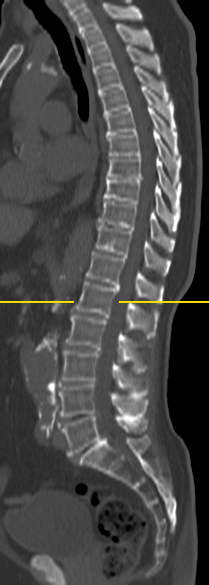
The yellow line on this side view shows where the following axial slice lies.
The line runs through the body of L1.
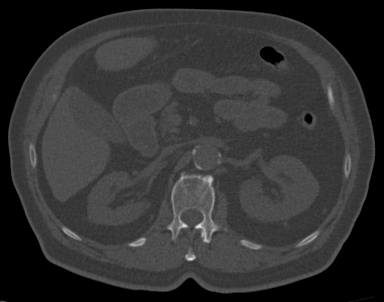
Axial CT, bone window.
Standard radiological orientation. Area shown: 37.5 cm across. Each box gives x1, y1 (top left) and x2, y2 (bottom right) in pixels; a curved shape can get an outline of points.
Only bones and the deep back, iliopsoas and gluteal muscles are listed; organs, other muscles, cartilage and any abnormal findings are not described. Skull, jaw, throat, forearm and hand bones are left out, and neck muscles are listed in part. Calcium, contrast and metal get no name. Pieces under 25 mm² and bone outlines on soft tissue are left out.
Part of T12 at x1=185 y1=248 x2=194 y2=260. The L1 vertebra is at x1=167 y1=174 x2=226 y2=241. Left 10th rib at x1=345 y1=154 x2=349 y2=175. Left 11th rib: x1=296 y1=230 x2=318 y2=246. Left 12th rib: x1=241 y1=241 x2=261 y2=249. Right 10th rib: x1=30 y1=144 x2=35 y2=166. Right 11th rib: x1=61 y1=227 x2=80 y2=240. Right 12th rib at x1=127 y1=237 x2=144 y2=246. Left deep back muscles: x1=198 y1=234 x2=263 y2=270. The right deep back muscles are at x1=115 y1=234 x2=184 y2=267. Left psoas at x1=219 y1=194 x2=224 y2=216. Right psoas: x1=159 y1=199 x2=167 y2=216.